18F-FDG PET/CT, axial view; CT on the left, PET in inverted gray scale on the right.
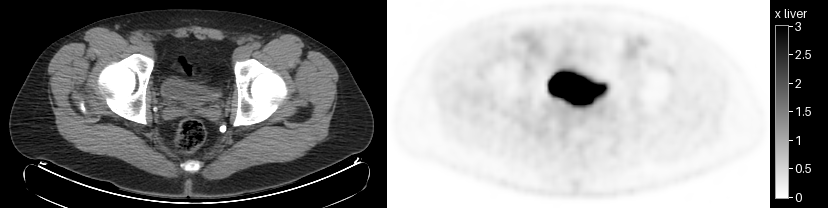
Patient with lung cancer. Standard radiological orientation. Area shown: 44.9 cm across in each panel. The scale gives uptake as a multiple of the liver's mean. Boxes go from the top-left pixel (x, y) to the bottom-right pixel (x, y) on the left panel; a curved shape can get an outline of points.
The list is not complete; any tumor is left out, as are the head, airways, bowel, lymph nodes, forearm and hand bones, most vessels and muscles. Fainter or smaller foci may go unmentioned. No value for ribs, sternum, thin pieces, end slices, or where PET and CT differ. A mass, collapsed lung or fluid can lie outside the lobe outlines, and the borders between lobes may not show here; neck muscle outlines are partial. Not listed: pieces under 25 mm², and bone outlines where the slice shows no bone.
Pelvic level.
The bladder is at (161, 79) to (210, 101), peak above the display maximum of 3 x liver. The left external iliac or femoral artery is at (251, 42) to (260, 49). Right external iliac or femoral artery at (130, 37) to (138, 43). The left external iliac or femoral vein is at (233, 46) to (250, 60). Right external iliac or femoral vein: (138, 42) to (153, 56). Left gluteus maximus (207, 126) to (324, 177): about 0.2 x liver. The right gluteus maximus is at (61, 120) to (173, 176), about 0.3 x liver. Left gluteus medius at (290, 92) to (321, 128). Right gluteus medius (50, 77) to (84, 120): about 0.3 x liver. Left gluteus minimus outline (302, 70) (308, 73) (305, 96) (289, 114) (280, 117) (280, 113) (295, 94): about 0.2 x liver. Right gluteus minimus at (79, 92) to (105, 112). Left iliopsoas muscle (254, 40) to (297, 65): about 0.2 x liver. Right iliopsoas muscle, (91, 31) to (132, 55), about 0.3 x liver. Left pelvic bone around the acetabulum (234, 59) to (276, 125): about 0.3 x liver. The right pelvic bone around the acetabulum is at (108, 54) to (152, 123), about 0.4 x liver. The coccyx or lowest sacrum is at (182, 161) to (198, 171). Left femur (252, 74) to (286, 105): about 0.1 x liver. Right femur, (98, 64) to (134, 99), about 0.2 x liver.